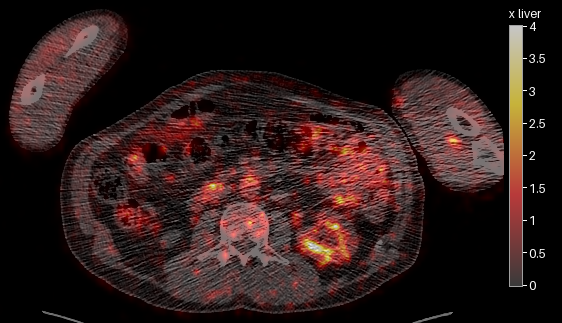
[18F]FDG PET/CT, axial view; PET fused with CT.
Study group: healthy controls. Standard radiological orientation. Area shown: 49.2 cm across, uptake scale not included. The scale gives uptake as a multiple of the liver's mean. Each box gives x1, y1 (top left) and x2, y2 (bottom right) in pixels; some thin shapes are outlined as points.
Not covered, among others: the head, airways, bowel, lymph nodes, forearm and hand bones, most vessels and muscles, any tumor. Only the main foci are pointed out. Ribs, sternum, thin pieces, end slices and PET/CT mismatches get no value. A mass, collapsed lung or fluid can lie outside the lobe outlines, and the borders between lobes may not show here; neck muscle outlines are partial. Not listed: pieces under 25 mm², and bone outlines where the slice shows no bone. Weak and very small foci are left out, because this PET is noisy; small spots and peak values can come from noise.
The slice passes through the abdomen.
The left kidney is at x1=297 y1=209 x2=359 y2=262, mean uptake 1.6 times the liver's. Right kidney: x1=158 y1=228 x2=183 y2=250. Aorta, x1=237 y1=177 x2=260 y2=198, mean uptake 1.0 times the liver's. Inferior vena cava: x1=213 y1=185 x2=229 y2=199. Left deep back muscles x1=249 y1=263 x2=317 y2=302: mean uptake 0.2 times the liver's. Right deep back muscles x1=170 y1=261 x2=239 y2=300: mean uptake 0.3 times the liver's. The left psoas is at x1=272 y1=212 x2=289 y2=248, mean uptake 0.1 times the liver's. The right psoas is at x1=192 y1=211 x2=217 y2=247, mean uptake 0.3 times the liver's. The vertebra is at x1=198 y1=203 x2=288 y2=265, mean uptake 0.8 times the liver's. Left rib at x1=377 y1=240 x2=382 y2=247.
On PET there is increased uptake at x1=303 y1=238 x2=334 y2=264, x1=326 y1=221 x2=339 y2=229 and x1=340 y1=245 x2=348 y2=256, in or next to the left kidney (brightest of these: peak over 4 x liver, where the scale ends).
Focal uptake in or next to an arm or hand, at x1=449 y1=138 x2=456 y2=143: peak uptake 2.7 times the liver's mean.
Further areas of uptake in the abdomen or pelvis: x1=335 y1=196 x2=344 y2=203; peak uptake 3.0 times the liver's mean.